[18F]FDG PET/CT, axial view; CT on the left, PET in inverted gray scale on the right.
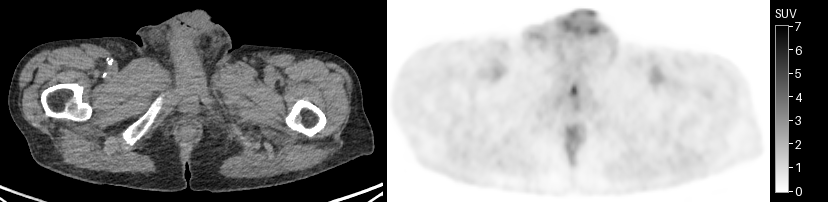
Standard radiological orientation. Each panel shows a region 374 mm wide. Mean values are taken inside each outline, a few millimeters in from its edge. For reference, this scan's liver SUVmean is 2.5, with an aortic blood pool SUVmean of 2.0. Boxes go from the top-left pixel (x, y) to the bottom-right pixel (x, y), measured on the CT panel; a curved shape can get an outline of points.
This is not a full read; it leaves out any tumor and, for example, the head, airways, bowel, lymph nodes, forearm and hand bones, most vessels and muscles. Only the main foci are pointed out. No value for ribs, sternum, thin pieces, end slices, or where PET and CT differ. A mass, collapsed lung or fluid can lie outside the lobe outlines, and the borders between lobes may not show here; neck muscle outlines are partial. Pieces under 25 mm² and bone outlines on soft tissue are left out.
Pelvic level.
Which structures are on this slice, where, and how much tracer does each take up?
Anatomy and uptake:
Left gluteus maximus: (223, 146) to (326, 177); SUVmean 1.0
Right gluteus maximus: (56, 131) to (152, 171); SUVmean 0.9
Right inferior pubic (ischiopubic) ramus and ischium: outline (161, 95) (163, 101) (148, 128) (131, 145) (127, 144) (123, 137) (125, 130) (141, 118); SUVmean 0.7
Left femur: (285, 100) to (325, 135); SUVmean 0.7
Right femur: (41, 83) to (90, 120); SUVmean 0.7